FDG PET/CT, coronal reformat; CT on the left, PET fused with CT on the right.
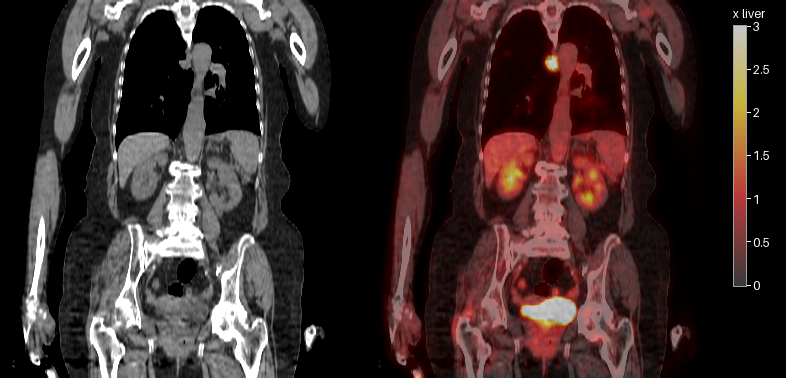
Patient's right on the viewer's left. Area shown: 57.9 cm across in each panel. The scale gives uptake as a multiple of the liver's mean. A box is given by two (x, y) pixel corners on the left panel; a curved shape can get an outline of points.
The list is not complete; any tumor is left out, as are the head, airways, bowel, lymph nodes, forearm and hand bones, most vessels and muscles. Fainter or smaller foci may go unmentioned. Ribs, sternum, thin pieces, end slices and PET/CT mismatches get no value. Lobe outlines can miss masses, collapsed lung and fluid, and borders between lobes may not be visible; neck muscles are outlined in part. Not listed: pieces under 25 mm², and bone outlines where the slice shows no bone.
The plane lies in the middle of the trunk.
| Structure | Location | Uptake |
|---|---|---|
| left adrenal | (206, 144)-(211, 152) | - |
| right adrenal | (166, 144)-(170, 149) | - |
| bladder | (178, 300)-(206, 321) | peak above the display maximum of 3 x liver |
| left kidney | (208, 156)-(241, 208) | about 1.2 x liver |
| right kidney | (131, 153)-(167, 199) | about 1.6 x liver |
| liver | (118, 131)-(168, 190) | mean uptake on this slice 1.1 times the whole liver's mean |
| lower lobe of the left lung | (204, 81)-(260, 133) and (204, 75)-(214, 86) | about 0.3 x liver |
| lower lobe of the right lung | (116, 62)-(192, 146) | about 0.2 x liver |
| upper lobe of the left lung | (193, 6)-(254, 86) | about 0.2 x liver |
| upper lobe of the right lung | (124, 9)-(184, 83) | about 0.2 x liver |
| spleen | (225, 131)-(258, 174) | about 0.8 x liver |
| stomach with its contents | (214, 134)-(222, 140) | - |
| aorta | (182, 97)-(205, 158) and (193, 44)-(211, 80) | about 0.7 x liver |
| pulmonary artery | (210, 62)-(225, 80) | - |
| left paraspinal muscles | (194, 0)-(198, 2) | - |
| right paraspinal muscles | (166, 0)-(177, 5) | - |
| right gluteus maximus | (93, 287)-(96, 293) | - |
| left gluteus medius | (245, 244)-(272, 315) | about 0.3 x liver |
| right gluteus medius | (100, 228)-(129, 299) and (95, 306)-(99, 315) | about 0.4 x liver |
| left gluteus minimus | (239, 275)-(252, 315) | - |
| right gluteus minimus | outline (122, 275) (124, 275) (124, 283) (122, 284) (120, 293) (116, 297) (110, 311) (105, 311) (109, 300) (119, 286) | - |
| left psoas muscle | (200, 194)-(218, 246) | about 0.3 x liver |
| left iliacus muscle | (224, 250)-(236, 268) | - |
| right psoas muscle | (148, 187)-(165, 227) | about 0.4 x liver |
| left iliac bone and acetabulum | outline (245, 234) (250, 234) (254, 241) (245, 250) (242, 265) (239, 269) (238, 299) (245, 315) (234, 315) (233, 311) (229, 311) (228, 315) (222, 315) (220, 327) (225, 333) (221, 336) (220, 333) (213, 333) (212, 330) (213, 309) (221, 302) (222, 275) (236, 265) (238, 247) | about 0.5 x liver |
| left ischiopubic ramus | (198, 344)-(203, 355) | - |
| right iliac bone and acetabulum | (116, 225)-(145, 327) | about 0.6 x liver |
| right ischiopubic ramus | (148, 341)-(153, 352) | - |
| sacrum | (144, 237)-(203, 265) | about 0.6 x liver |
| left femur | (215, 309)-(266, 377) | about 0.3 x liver |
| right femur | (89, 303)-(132, 377) | about 0.3 x liver |
| left humerus | (290, 34)-(305, 65) | about 0.2 x liver |
| right humerus | (72, 37)-(89, 80) | about 0.2 x liver |
| left scapula | outline (237, 0) (261, 0) (261, 8) (264, 9) (265, 12) (267, 12) (268, 9) (269, 18) (260, 18) (258, 9) (255, 5) (251, 5) (250, 2) (237, 2) | - |
| right scapula | (105, 0)-(132, 18) | about 0.5 x liver |
| vertebrae (parts of 9 levels) | (174, 0)-(195, 5) and (171, 6)-(198, 24) and (180, 25)-(193, 36) and (186, 37)-(190, 43) and (180, 162)-(189, 168) and (172, 172)-(195, 190) and (168, 191)-(196, 208) and (169, 206)-(195, 227) and (158, 225)-(202, 240) | about 0.6 x liver |
| right ribs | outline (156, 6) (169, 6) (170, 11) (166, 11) (165, 8) (157, 8) (156, 11) (151, 11) (150, 15) (146, 15) (145, 18) (142, 18) (141, 21) (144, 12) (146, 12) (147, 9) (155, 9) and (130, 31)-(134, 36) and (125, 44)-(128, 52) and (121, 62)-(124, 71) and (119, 78)-(122, 83) and (118, 91)-(121, 99) and (117, 106)-(118, 111) and (113, 125)-(115, 136) and (114, 150)-(116, 158) | - |
| left ribs | (203, 3)-(233, 11) and (240, 22)-(245, 27) and (246, 34)-(250, 40) and (249, 50)-(253, 58) and (254, 69)-(257, 77) and (255, 84)-(258, 93) and (256, 100)-(259, 108) and (260, 122)-(262, 133) and (259, 153)-(261, 161) | - |
Increased uptake in or close to the bladder lies at (155, 297)-(209, 324); peak above the display maximum of 3 x liver. Increased uptake in or close to the left kidney lies at (221, 194)-(225, 202); up to 2.2 x liver. On PET there is increased uptake at (141, 172)-(154, 183), in or next to the right kidney (up to 2.9 x liver).
Focal uptake in the chest, near the midline, next to the lower lobe of the right lung and the aorta, at (179, 56)-(191, 71): peak above the display maximum of 3 x liver.